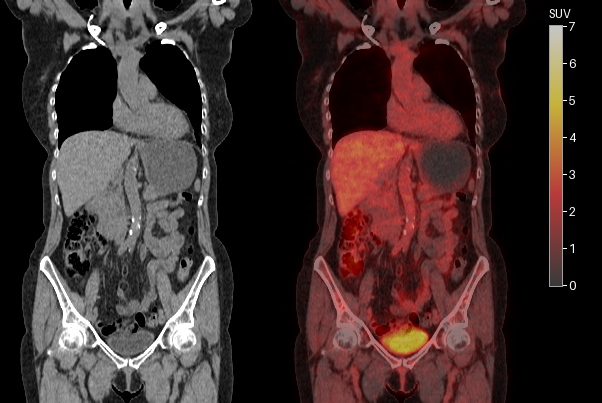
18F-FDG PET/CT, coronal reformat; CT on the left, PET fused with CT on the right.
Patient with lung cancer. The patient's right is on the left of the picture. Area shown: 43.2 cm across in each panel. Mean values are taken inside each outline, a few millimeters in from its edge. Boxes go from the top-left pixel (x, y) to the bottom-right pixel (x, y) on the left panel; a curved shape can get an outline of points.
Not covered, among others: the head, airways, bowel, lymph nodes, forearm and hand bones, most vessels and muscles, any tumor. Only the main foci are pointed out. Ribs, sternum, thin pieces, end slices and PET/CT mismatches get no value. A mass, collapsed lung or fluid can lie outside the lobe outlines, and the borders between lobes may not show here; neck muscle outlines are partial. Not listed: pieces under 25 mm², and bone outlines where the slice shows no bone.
The plane lies in the middle of the trunk.
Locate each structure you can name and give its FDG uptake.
| Structure | Location | Uptake |
|---|---|---|
| bladder | (107, 330) to (153, 355) | SUV up to 5.5 here |
| liver | (57, 131) to (136, 216) | mean SUV 2.7 |
| lower lobe of the left lung | (191, 120) to (197, 130) and (196, 137) to (200, 145) | - |
| lower lobe of the right lung | (55, 99) to (111, 145) | mean SUV 0.4 |
| middle lobe of the right lung | (55, 88) to (115, 115) | mean SUV 0.4 |
| upper lobe of the left lung | (140, 43) to (201, 128) | mean SUV 0.4 |
| upper lobe of the right lung | (56, 47) to (115, 91) | mean SUV 0.4 |
| pancreas | (101, 189) to (119, 216) and (145, 184) to (155, 198) | mean SUV 2.0 |
| spleen | (194, 178) to (199, 190) | - |
| stomach with its contents | (138, 141) to (196, 196) | mean SUV 0.6 |
| left lobe of the thyroid | (128, 0) to (137, 16) | - |
| right lobe of the thyroid | (115, 0) to (127, 18) | - |
| heart muscle | outline (152, 101) (167, 101) (176, 105) (183, 112) (188, 122) (187, 134) (176, 140) (165, 140) (144, 130) (140, 121) (140, 114) (162, 135) (169, 135) (170, 137) (179, 135) (185, 128) (176, 111) (169, 106) (152, 108) (149, 104) | mean SUV 1.6 |
| right atrium | (111, 96) to (137, 130) | mean SUV 1.8 |
| left ventricle | (140, 105) to (184, 136) | mean SUV 2.0 |
| right ventricle | (132, 116) to (146, 132) | - |
| aorta | (118, 51) to (146, 110) and (124, 163) to (139, 243) | mean SUV 2.0 |
| left common iliac artery | (128, 244) to (133, 252) | - |
| left external iliac artery | (159, 307) to (162, 312) | - |
| right common iliac artery | (117, 244) to (127, 254) | - |
| right external iliac artery | (93, 307) to (97, 312) | - |
| left external iliac or femoral vein | (158, 313) to (164, 323) | - |
| right external iliac or femoral vein | (91, 313) to (96, 321) | - |
| IVC | (111, 167) to (121, 192) and (114, 232) to (123, 243) | - |
| pulmonary artery | (138, 75) to (155, 98) | mean SUV 1.7 |
| left gluteus medius | (203, 274) to (217, 331) | mean SUV 1.0 |
| right gluteus medius | (32, 274) to (47, 340) | mean SUV 1.0 |
| left gluteus minimus | (195, 287) to (207, 335) | mean SUV 0.9 |
| right gluteus minimus | (48, 283) to (59, 331) | mean SUV 1.0 |
| left iliopsoas muscle | (156, 270) to (197, 318) and (180, 345) to (199, 366) | mean SUV 1.1 |
| right iliopsoas muscle | (60, 274) to (97, 320) and (60, 352) to (75, 368) | mean SUV 1.2 |
| left iliac bone, acetabulum and superior pubic ramus | outline (206, 255) (211, 257) (214, 269) (202, 281) (197, 292) (191, 309) (193, 325) (188, 329) (179, 329) (171, 346) (162, 348) (160, 344) (156, 344) (137, 368) (133, 368) (128, 362) (131, 358) (147, 350) (158, 338) (166, 322) (177, 312) (194, 286) (195, 279) | mean SUV 1.3 |
| right iliac bone, acetabulum and superior pubic ramus | outline (45, 255) (52, 262) (55, 275) (66, 292) (71, 305) (82, 319) (89, 322) (97, 336) (110, 350) (125, 360) (125, 365) (118, 368) (112, 358) (99, 346) (86, 346) (83, 344) (82, 338) (81, 342) (81, 336) (77, 331) (65, 329) (63, 325) (63, 309) (60, 306) (53, 283) (39, 267) (40, 261) | mean SUV 1.3 |
| left clavicle | (156, 22) to (165, 33) | - |
| right clavicle | (89, 24) to (99, 36) | - |
| left femur | (173, 328) to (195, 351) | mean SUV 0.6 |
| right femur | (59, 328) to (81, 351) | mean SUV 0.7 |
| left humerus | (211, 0) to (224, 5) | - |
| right ribs | (82, 43) to (96, 50) and (67, 58) to (71, 63) and (57, 73) to (59, 80) and (53, 84) to (56, 91) and (51, 97) to (54, 104) and (53, 112) to (55, 119) and (54, 129) to (57, 138) and (54, 148) to (57, 156) and (53, 171) to (54, 179) and (55, 195) to (58, 203) | - |
| left ribs | (161, 39) to (174, 44) and (184, 52) to (187, 59) and (194, 67) to (198, 76) and (198, 79) to (202, 87) and (201, 94) to (205, 102) and (202, 109) to (205, 119) and (201, 124) to (205, 134) and (202, 146) to (205, 155) and (203, 169) to (205, 177) and (198, 195) to (202, 203) | - |